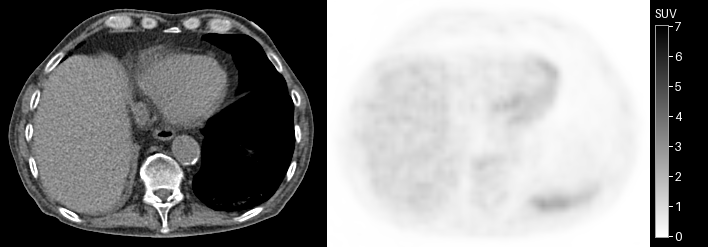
[18F]FDG PET/CT, axial view; CT on the left, PET in inverted gray scale on the right.
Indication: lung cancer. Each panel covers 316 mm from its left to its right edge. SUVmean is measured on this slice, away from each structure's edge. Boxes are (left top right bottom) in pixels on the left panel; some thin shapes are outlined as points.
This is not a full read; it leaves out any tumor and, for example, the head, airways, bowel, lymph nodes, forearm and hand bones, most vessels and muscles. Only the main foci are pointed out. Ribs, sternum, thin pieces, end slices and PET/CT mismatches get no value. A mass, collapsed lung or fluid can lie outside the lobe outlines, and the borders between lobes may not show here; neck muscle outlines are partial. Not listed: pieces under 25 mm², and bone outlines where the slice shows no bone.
Lower chest and upper abdomen.
Outlined structures:
Liver: (33 55 131 211); SUVmean about 1.0
Left lower lobe: (192 89 294 203) and (248 198 261 204); SUVmean about 0.3, well below the liver
Left upper lobe: (204 33 286 94); SUVmean about 0.2, well below the liver
Myocardium: (163 56 228 125); SUVmean about 1.1, similar to the liver
Left ventricle: (181 64 220 108); SUVmean about 0.9, similar to the liver
Right ventricle: (135 52 202 100); SUVmean about 0.6, below the liver
Aorta: (170 135 200 163); SUVmean about 0.7, below the liver
Inferior vena cava: (132 103 148 123); SUVmean about 0.5, below the liver
Left deep back muscles: (169 209 219 228); SUVmean about 0.6
Right deep back muscles: (115 209 157 226); SUVmean about 0.4
Sternum: (170 27 178 31)
Vertebrae (parts of two levels): (141 153 182 200) and (150 201 176 231); SUVmean about 1.1
Right ribs: (46 53 63 69) and (30 90 39 108) and (26 124 31 140) and (29 156 36 177) and (58 207 79 220)
Left ribs: (267 53 280 71) and (292 90 299 105) and (295 126 300 142) and (287 161 296 178) and (237 207 262 220)